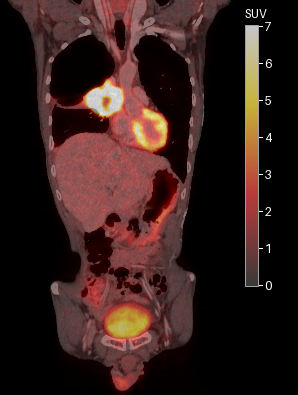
[18F]FDG PET/CT, coronal slice; PET fused with CT.
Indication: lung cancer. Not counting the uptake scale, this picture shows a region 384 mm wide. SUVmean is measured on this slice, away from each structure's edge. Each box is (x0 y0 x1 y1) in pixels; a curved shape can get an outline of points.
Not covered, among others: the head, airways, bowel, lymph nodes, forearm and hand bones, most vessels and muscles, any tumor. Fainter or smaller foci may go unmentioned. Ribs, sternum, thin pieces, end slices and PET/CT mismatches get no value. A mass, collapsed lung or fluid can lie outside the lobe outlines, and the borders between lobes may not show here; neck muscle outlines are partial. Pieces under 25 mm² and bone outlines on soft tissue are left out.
The plane lies in the front part of the trunk.
[{"structure": "liver", "location": "(55 132 168 231)", "uptake": "mean SUV 1.4"}, {"structure": "lower lobe of the left lung", "location": "outline 160,150 184,157 185,175 183,180 172,170 172,163 166,156 155,153"}, {"structure": "lower lobe of the right lung", "location": "(52 109 103 143)", "uptake": "mean SUV 0.4, well below the liver"}, {"structure": "middle lobe of the right lung", "location": "(68 102 107 130)", "uptake": "mean SUV 0.7, below the liver"}, {"structure": "upper lobe of the left lung", "location": "(135 36 190 158)", "uptake": "mean SUV 0.2, well below the liver"}, {"structure": "upper lobe of the right lung", "location": "(51 36 112 109)", "uptake": "mean SUV 0.2, well below the liver"}, {"structure": "pancreas", "location": "(121 206 136 216)"}, {"structure": "stomach with its contents", "location": "(136 167 177 226) and (125 239 142 245) and (124 226 126 237) and (127 217 134 222)", "uptake": "mean SUV 1.1, below the liver"}, {"structure": "left lobe of the thyroid", "location": "(123 9 128 25)"}, {"structure": "right lobe of the thyroid", "location": "(110 11 114 26)"}, {"structure": "heart muscle", "location": "outline 146,108 160,112 168,122 166,143 157,149 139,145 134,134 135,119 140,122 142,140 148,146 157,146 164,139 165,126 163,120 157,115 147,115 143,110", "uptake": "peak above the display maximum of SUV 7"}, {"structure": "right atrium", "location": "(111 108 133 138)", "uptake": "mean SUV 1.5, similar to the liver"}, {"structure": "left ventricle", "location": "(135 111 164 145)", "uptake": "mean SUV 2.9, well above the liver"}, {"structure": "right ventricle", "location": "(123 126 138 145)"}, {"structure": "aorta", "location": "(119 63 140 115)", "uptake": "mean SUV 1.3, similar to the liver"}, {"structure": "left external iliac or femoral artery", "location": "(164 317 169 330)"}, {"structure": "right external iliac or femoral artery", "location": "(82 319 90 345)"}, {"structure": "right external iliac or femoral vein", "location": "(87 325 95 341)"}, {"structure": "portal or splenic vein", "location": "(106 181 114 190)"}, {"structure": "pulmonary artery", "location": "(132 86 147 103)", "uptake": "mean SUV 1.4, similar to the liver"}, {"structure": "left iliopsoas muscle", "location": "(171 293 185 330)"}, {"structure": "right iliopsoas muscle", "location": "(62 299 84 343)", "uptake": "mean SUV 0.6"}, {"structure": "left pubis", "location": "(129 332 150 348)", "uptake": "mean SUV 1.4"}, {"structure": "left iliac bone", "location": "(190 275 192 279)"}, {"structure": "right pubis", "location": "(101 335 124 349)", "uptake": "mean SUV 1.3"}, {"structure": "right iliac bone", "location": "(51 282 57 293)"}, {"structure": "left clavicle", "location": "(143 17 153 26)"}, {"structure": "right clavicle", "location": "(80 16 89 23)"}, {"structure": "right ribs", "location": "(79 30 90 36) and (61 43 67 49) and (49 57 53 61) and (46 76 50 83) and (46 93 49 102) and (49 116 51 124) and (49 136 53 149) and (52 165 54 175) and (56 189 60 199)"}, {"structure": "left ribs", "location": "(146 31 156 35) and (170 43 174 50) and (185 58 188 62) and (189 77 193 85) and (191 94 194 105) and (189 117 191 125) and (188 135 191 148) and (186 162 189 171) and (181 189 185 198)"}]
There is increased uptake at (107 308 146 336) (SUV up to 5.8 here).